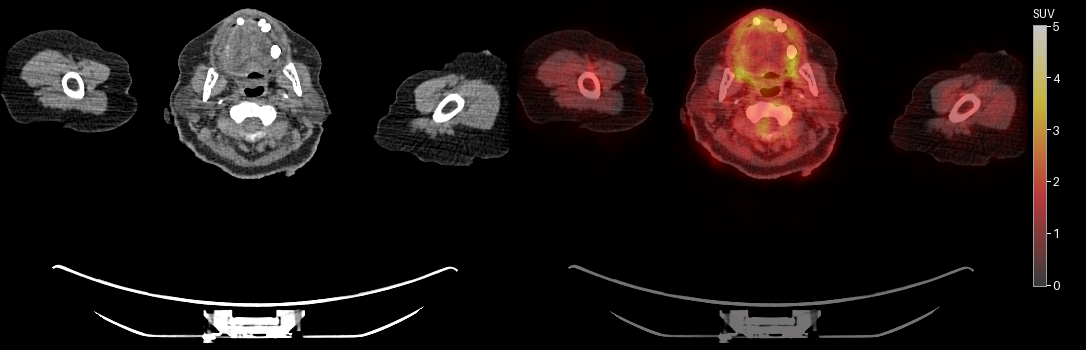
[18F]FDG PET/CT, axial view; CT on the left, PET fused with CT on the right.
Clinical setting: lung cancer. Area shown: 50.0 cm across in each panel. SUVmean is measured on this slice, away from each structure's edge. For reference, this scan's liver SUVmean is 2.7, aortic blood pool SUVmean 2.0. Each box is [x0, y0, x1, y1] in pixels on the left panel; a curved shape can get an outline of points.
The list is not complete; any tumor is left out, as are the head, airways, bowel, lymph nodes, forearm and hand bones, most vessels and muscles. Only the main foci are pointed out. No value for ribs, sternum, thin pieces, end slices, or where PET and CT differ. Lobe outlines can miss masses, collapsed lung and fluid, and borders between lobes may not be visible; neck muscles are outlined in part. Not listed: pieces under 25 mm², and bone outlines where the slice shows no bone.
Level of the upper cervical spine.
Structures:
- Left humerus: [433, 93, 464, 122]; mean SUV 1.2
- Right humerus: [62, 72, 83, 98]; mean SUV 1.4
- Cervical vertebrae (parts of two levels): [235, 102, 274, 123] and [231, 106, 236, 118] and [246, 135, 257, 140]; mean SUV 2.0